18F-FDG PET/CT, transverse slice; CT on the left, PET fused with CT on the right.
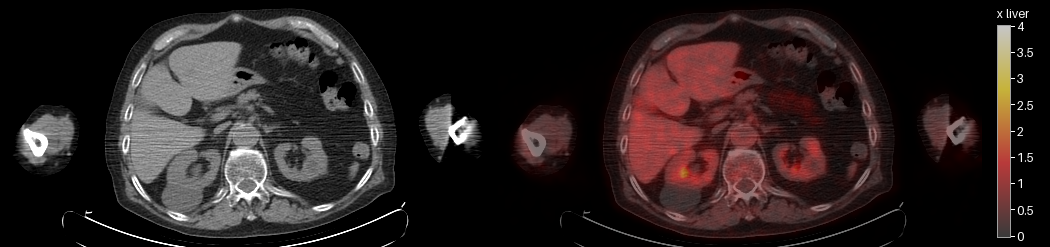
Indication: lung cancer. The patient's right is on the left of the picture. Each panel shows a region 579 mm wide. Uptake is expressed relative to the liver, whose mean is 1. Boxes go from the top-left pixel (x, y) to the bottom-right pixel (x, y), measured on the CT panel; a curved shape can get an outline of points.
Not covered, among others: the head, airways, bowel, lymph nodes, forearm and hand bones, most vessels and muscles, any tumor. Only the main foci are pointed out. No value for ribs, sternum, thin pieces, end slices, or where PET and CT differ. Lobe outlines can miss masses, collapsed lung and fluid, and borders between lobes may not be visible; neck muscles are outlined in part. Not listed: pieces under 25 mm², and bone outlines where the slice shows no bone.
The slice passes through the abdomen.
| Structure | Location | Uptake |
|---|---|---|
| left adrenal gland | (264, 124) to (278, 132) | - |
| gallbladder | (136, 96) to (156, 113) | - |
| left kidney | (274, 136) to (327, 180) | mean uptake 0.9 times the liver's |
| right kidney | (166, 150) to (220, 188) | mean uptake 1.1 times the liver's |
| liver | (141, 41) to (241, 115) and (130, 109) to (204, 182) | here 1.0 times the whole liver's mean |
| pancreas | (237, 88) to (260, 104) | - |
| spleen | (351, 163) to (359, 177) | - |
| stomach | (229, 68) to (264, 95) | mean uptake 0.8 times the liver's |
| aorta | (233, 122) to (257, 145) | mean uptake 0.7 times the liver's |
| inferior vena cava | (214, 124) to (225, 133) | - |
| portal and splenic vein | (214, 110) to (229, 119) and (257, 102) to (273, 114) | - |
| left deep back muscles | (257, 200) to (307, 221) | mean uptake 0.3 times the liver's |
| right deep back muscles | (197, 203) to (244, 227) | mean uptake 0.4 times the liver's |
| left humerus | (449, 117) to (470, 144) | mean uptake 0.2 times the liver's |
| right humerus | (24, 129) to (47, 155) | mean uptake 0.2 times the liver's |
| vertebra | (225, 150) to (268, 205) | mean uptake 0.7 times the liver's |
| right ribs | (125, 105) to (132, 120) and (123, 136) to (128, 153) and (132, 177) to (148, 200) and (214, 193) to (223, 202) and (168, 211) to (187, 220) | - |
| left ribs | (352, 64) to (363, 82) and (365, 101) to (372, 115) and (371, 128) to (378, 145) and (356, 169) to (371, 189) and (275, 189) to (290, 196) and (313, 204) to (332, 210) | - |
On PET there is increased uptake at (184, 169) to (188, 176), in or next to the right kidney (peak uptake 2.2 times the liver's mean).